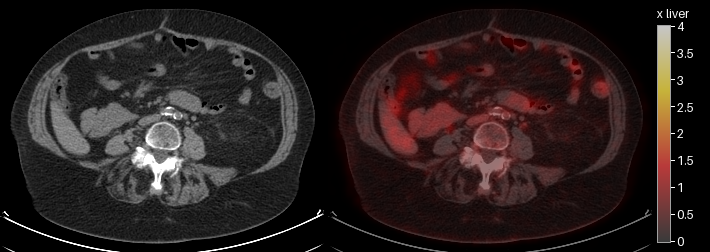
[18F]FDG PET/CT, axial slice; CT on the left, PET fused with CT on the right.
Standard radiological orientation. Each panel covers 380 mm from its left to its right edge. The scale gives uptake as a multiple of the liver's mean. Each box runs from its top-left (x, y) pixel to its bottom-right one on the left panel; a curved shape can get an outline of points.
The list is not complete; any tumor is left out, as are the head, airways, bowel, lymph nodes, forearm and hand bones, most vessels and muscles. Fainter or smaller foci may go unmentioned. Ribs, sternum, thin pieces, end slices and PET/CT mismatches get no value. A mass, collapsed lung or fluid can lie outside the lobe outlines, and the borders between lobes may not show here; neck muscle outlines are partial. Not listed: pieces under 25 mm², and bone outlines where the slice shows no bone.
Abdomen.
Liver (50, 101) to (88, 154): mean uptake on this slice 0.9 times the whole liver's mean. Left common iliac artery at (174, 113) to (181, 119). The right common iliac artery is at (161, 107) to (172, 115). Left deep back muscles (164, 169) to (207, 205): mean uptake 0.3 times the liver's. The right deep back muscles are at (106, 163) to (149, 201), mean uptake 0.2 times the liver's. Left psoas, (184, 129) to (203, 159), mean uptake 0.3 times the liver's. Right psoas (106, 130) to (133, 155): mean uptake 0.3 times the liver's. Vertebra, (146, 122) to (180, 149) and (137, 147) to (143, 152) and outline (147, 155) (150, 155) (158, 164) (167, 159) (181, 160) (175, 161) (172, 168) (161, 173) (159, 188) (153, 185) (155, 175) (151, 166) (148, 163) (138, 166), mean uptake 0.6 times the liver's.